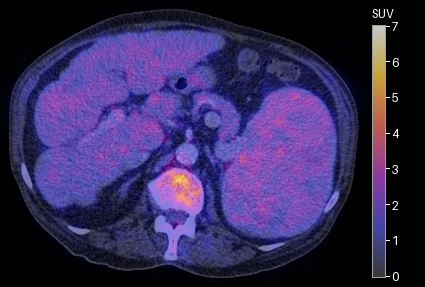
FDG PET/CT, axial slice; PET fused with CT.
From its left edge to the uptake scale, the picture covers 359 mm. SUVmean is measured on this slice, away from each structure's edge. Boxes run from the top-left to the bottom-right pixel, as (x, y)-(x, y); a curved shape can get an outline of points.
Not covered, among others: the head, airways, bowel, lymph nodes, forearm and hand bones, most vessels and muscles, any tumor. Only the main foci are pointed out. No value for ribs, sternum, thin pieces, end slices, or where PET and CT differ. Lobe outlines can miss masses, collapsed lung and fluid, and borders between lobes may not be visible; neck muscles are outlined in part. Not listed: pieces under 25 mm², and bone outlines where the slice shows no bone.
Abdomen.
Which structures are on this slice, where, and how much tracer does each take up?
Structures:
Left adrenal gland: (205, 148)-(218, 164)
Right adrenal gland: (118, 176)-(137, 195)
Liver: (35, 30)-(224, 206); SUVmean about 1.9
Pancreas: outline (201, 92) (221, 96) (237, 110) (240, 115) (238, 129) (229, 139) (235, 142) (235, 146) (218, 143) (221, 113) (212, 104) (193, 100) (193, 95); SUVmean about 1.8, similar to the liver
Spleen: (221, 87)-(335, 237); SUVmean about 2.1, similar to the liver
Stomach: (170, 65)-(215, 94); SUVmean about 1.6, below the liver
Aorta: (176, 142)-(197, 164); SUVmean about 1.7, similar to the liver
Inferior vena cava: (122, 148)-(149, 167); SUVmean about 1.4, below the liver
Portal and splenic vein: (93, 108)-(126, 134) and (216, 142)-(235, 160) and (204, 112)-(220, 127); SUVmean about 1.7, similar to the liver
Left deep back muscles: (181, 232)-(244, 264); SUVmean about 0.9
Right deep back muscles: (99, 227)-(164, 257); SUVmean about 0.6
Left psoas: (208, 188)-(215, 217)
Right psoas: (138, 195)-(144, 212)
Vertebrae (parts of two levels): (150, 168)-(203, 237) and (155, 215)-(163, 231) and (159, 222)-(187, 258); SUVmean about 3.6
Right ribs: (22, 162)-(30, 186) and (68, 225)-(87, 232)
Left ribs: (325, 190)-(338, 211) and (259, 242)-(283, 249)